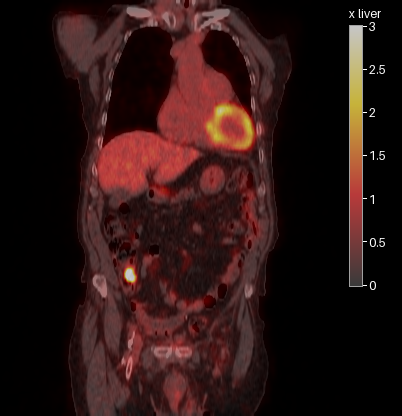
PET/CT with FDG, coronal view; fused image.
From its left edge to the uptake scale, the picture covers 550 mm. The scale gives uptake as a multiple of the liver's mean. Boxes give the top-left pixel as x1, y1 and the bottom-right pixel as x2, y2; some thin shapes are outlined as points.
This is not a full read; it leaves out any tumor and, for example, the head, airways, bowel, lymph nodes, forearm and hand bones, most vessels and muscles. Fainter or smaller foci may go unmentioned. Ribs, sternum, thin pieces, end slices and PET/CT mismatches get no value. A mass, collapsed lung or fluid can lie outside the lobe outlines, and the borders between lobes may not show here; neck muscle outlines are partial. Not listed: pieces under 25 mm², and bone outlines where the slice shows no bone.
The plane lies in the front part of the trunk.
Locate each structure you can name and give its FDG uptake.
Structures:
Bladder: x1=177 y1=341 x2=180 y2=343
Gallbladder: x1=109 y1=191 x2=130 y2=209; about 0.3 x liver
Liver: x1=98 y1=131 x2=202 y2=196; mean uptake on this slice 1.0 times the whole liver's mean
Middle lobe of the right lung: x1=104 y1=81 x2=168 y2=143; about 0.2 x liver
Upper lobe of the left lung: x1=202 y1=31 x2=251 y2=112; about 0.2 x liver
Upper lobe of the right lung: x1=114 y1=28 x2=171 y2=87; about 0.1 x liver
Pancreas: x1=171 y1=188 x2=200 y2=202
Stomach with its contents: x1=200 y1=166 x2=224 y2=193 and x1=153 y1=194 x2=167 y2=202; about 0.7 x liver
Heart muscle: outline 224,103 227,106 237,106 248,116 252,140 246,149 221,149 220,146 213,146 212,143 206,140 201,124 202,119 205,122 212,122 217,137 224,144 242,147 246,143 248,134 244,119 240,115 237,115 236,112 228,112 227,115 221,115 220,118 216,118 216,106 223,106; about 1.8 x liver
Right atrium: x1=158 y1=94 x2=196 y2=143; about 0.8 x liver
Left ventricle: x1=204 y1=109 x2=247 y2=146; about 1.1 x liver
Right ventricle: x1=187 y1=122 x2=212 y2=146; about 0.7 x liver
Aorta: x1=176 y1=44 x2=212 y2=112; about 0.7 x liver
Left femoral artery: x1=222 y1=350 x2=223 y2=356
Right external iliac or femoral artery: x1=128 y1=325 x2=134 y2=349
Right femoral artery: x1=123 y1=353 x2=127 y2=359
Right external iliac or femoral vein: x1=132 y1=335 x2=141 y2=359
Portal or splenic vein: x1=151 y1=166 x2=154 y2=168
Pulmonary artery: x1=204 y1=72 x2=230 y2=105; about 0.8 x liver
Right iliopsoas muscle: x1=104 y1=300 x2=121 y2=349; about 0.3 x liver
Left pubic bone near the pubic tubercle: x1=175 y1=347 x2=190 y2=359
Left iliac bone: x1=245 y1=285 x2=251 y2=296
Right iliac bone: x1=93 y1=275 x2=106 y2=296; about 0.4 x liver
Right pubic bone near the pubic tubercle: x1=153 y1=347 x2=171 y2=359; about 0.5 x liver
Left clavicle: x1=194 y1=9 x2=227 y2=30; about 0.3 x liver
Right clavicle: x1=128 y1=9 x2=149 y2=18 and x1=163 y1=13 x2=174 y2=27
Right ribs: x1=142 y1=22 x2=156 y2=27 and x1=125 y1=31 x2=130 y2=40 and x1=115 y1=53 x2=120 y2=62 and x1=109 y1=72 x2=113 y2=80 and x1=106 y1=91 x2=110 y2=99 and x1=102 y1=113 x2=105 y2=124 and x1=98 y1=138 x2=102 y2=149 and x1=92 y1=163 x2=96 y2=174
Left ribs: x1=214 y1=25 x2=226 y2=30 and x1=233 y1=38 x2=238 y2=46 and x1=244 y1=56 x2=248 y2=65 and x1=249 y1=75 x2=254 y2=83 and x1=251 y1=97 x2=254 y2=112 and x1=257 y1=122 x2=260 y2=133 and x1=259 y1=150 x2=262 y2=162 and x1=260 y1=181 x2=265 y2=190
Further areas of uptake in the abdomen or pelvis: x1=125 y1=269 x2=134 y2=281; peak above the display maximum of 3 x liver.